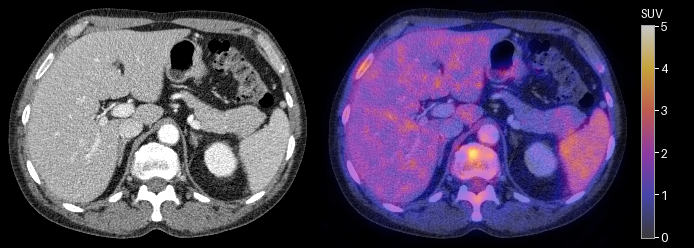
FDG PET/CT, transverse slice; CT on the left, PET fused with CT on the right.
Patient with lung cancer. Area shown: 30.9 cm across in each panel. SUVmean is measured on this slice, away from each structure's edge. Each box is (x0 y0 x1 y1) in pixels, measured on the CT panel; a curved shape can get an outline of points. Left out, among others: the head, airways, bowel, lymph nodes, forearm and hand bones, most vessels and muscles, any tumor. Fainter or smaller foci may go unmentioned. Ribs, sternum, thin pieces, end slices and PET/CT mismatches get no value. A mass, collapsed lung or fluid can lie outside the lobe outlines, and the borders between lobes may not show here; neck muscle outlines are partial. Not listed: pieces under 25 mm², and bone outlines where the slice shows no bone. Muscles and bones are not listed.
Abdominal level.
Outlined structures:
- Left adrenal gland: (190 131 201 145)
- Right adrenal gland: (117 139 129 164)
- Left kidney: (205 142 236 176)
- Liver: (28 30 189 202); SUVmean about 1.9
- Pancreas: (187 96 264 135); SUVmean about 1.4
- Spleen: (239 108 289 192); SUVmean about 2.5
- Stomach: (165 37 206 81); SUVmean about 1.0
- Aorta: (157 125 178 144); SUVmean about 2.0
- Inferior vena cava: (119 119 142 138); SUVmean about 1.2
- Portal and splenic vein: (110 103 133 116) and (191 120 202 129) and (99 113 107 124)